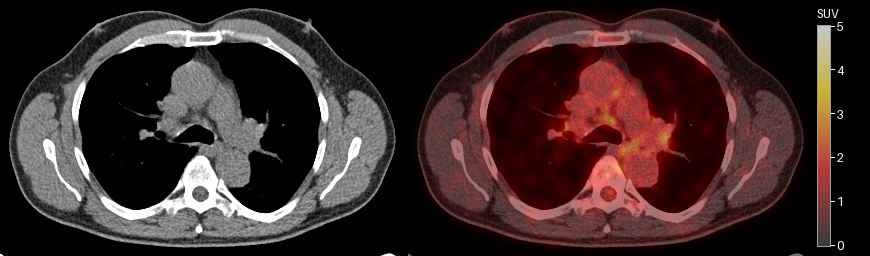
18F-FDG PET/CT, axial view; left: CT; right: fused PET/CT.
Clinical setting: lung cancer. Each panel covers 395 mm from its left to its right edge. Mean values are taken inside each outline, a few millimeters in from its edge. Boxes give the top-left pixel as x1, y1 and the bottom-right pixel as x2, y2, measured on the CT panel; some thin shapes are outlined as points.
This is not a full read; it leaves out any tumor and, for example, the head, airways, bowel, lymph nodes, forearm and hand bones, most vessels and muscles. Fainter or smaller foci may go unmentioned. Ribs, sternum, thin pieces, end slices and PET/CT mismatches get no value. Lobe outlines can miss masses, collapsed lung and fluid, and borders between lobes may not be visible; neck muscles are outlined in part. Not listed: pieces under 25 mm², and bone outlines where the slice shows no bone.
Thoracic level.
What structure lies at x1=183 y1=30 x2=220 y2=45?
Sternum.
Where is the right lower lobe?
Outline 179,170 182,170 178,181 164,198 141,209 128,207 155,191.
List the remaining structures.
Aorta: x1=174 y1=62 x2=215 y2=101 and x1=216 y1=150 x2=250 y2=186; SUVmean about 1.5
Vertebrae (parts of two levels): x1=167 y1=157 x2=233 y2=216 and x1=196 y1=223 x2=201 y2=232; SUVmean about 1.6
Left lower lobe: x1=231 y1=177 x2=295 y2=212; SUVmean about 0.6
Left scapula: outline 356,137 360,139 357,154 350,160 345,171 333,186 321,197 323,191 344,169 350,145
Left ribs: x1=263 y1=39 x2=298 y2=64 and x1=319 y1=96 x2=327 y2=122 and x1=313 y1=142 x2=324 y2=172 and outline 221,181 241,205 257,213 273,213 295,202 289,212 272,221 250,218 239,214 230,199 219,191
Left deep back muscles: x1=205 y1=210 x2=239 y2=232; SUVmean about 0.6
Left upper lobe: x1=210 y1=43 x2=319 y2=189; SUVmean about 0.6
Right deep back muscles: x1=160 y1=210 x2=195 y2=232; SUVmean about 0.7
Right upper lobe: x1=79 y1=45 x2=193 y2=206; SUVmean about 0.6
Right ribs: x1=120 y1=43 x2=136 y2=52 and x1=73 y1=83 x2=84 y2=121 and x1=76 y1=148 x2=89 y2=179 and x1=175 y1=182 x2=181 y2=191 and outline 102,197 134,211 146,210 168,198 171,201 152,215 127,218 106,206
Right scapula: outline 46,139 54,145 55,160 61,177 77,191 79,198 60,179 53,162 47,157 43,146
Pulmonary artery: x1=210 y1=88 x2=256 y2=152; SUVmean about 1.6
There is a focus of increased uptake in the chest, near the midline (peak SUV 2.7 in this picture), at x1=198 y1=111 x2=204 y2=122.